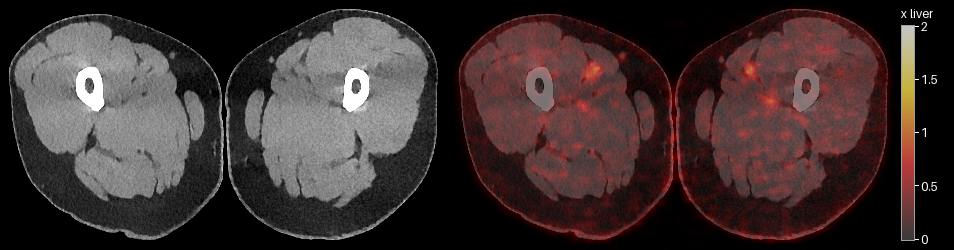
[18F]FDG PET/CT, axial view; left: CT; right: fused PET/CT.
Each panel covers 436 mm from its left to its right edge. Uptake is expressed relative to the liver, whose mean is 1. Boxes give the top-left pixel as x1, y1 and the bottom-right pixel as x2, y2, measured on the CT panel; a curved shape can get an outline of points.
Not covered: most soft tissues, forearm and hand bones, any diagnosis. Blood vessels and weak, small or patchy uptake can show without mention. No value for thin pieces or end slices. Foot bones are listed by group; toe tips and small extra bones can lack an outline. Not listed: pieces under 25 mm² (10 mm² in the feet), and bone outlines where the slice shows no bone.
Thigh level.
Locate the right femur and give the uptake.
At x1=75 y1=64 x2=104 y2=109; mean uptake 0.1 times the liver's.
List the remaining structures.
Left femur: x1=343 y1=66 x2=369 y2=111; mean uptake 0.2 times the liver's